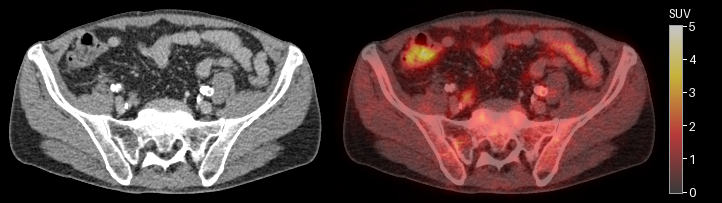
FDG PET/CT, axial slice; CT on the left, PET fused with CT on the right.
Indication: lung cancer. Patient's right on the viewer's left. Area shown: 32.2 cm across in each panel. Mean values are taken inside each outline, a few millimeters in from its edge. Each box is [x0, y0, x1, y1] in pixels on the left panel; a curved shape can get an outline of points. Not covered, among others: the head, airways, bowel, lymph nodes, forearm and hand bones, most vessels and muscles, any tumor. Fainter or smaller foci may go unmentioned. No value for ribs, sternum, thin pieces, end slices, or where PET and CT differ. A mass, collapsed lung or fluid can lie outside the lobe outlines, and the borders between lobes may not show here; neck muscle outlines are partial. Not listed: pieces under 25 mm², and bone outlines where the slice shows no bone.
Pelvic level.
Outlined structures:
- Left iliac artery: [201, 85, 212, 95]
- Right iliac artery: [110, 84, 120, 91]
- Left iliac vein: [200, 101, 212, 114]
- Right iliac vein: [115, 96, 123, 111]
- Left deep back muscles: [169, 164, 196, 186]; SUVmean 0.7
- Right deep back muscles: [135, 167, 160, 186]; SUVmean 0.8
- Left gluteus maximus: [224, 144, 279, 178]; SUVmean 0.6
- Right gluteus maximus: outline 44,139 59,142 88,156 105,170 106,177 95,177 47,154 40,146; SUVmean 0.6
- Left gluteus medius: outline 300,76 306,76 309,82 308,103 300,120 240,157 230,157 233,145 247,128 279,107; SUVmean 0.8
- Right gluteus medius: outline 24,76 31,78 44,102 91,139 96,154 44,134 30,124 20,95; SUVmean 0.8
- Right gluteus minimus: [33, 67, 59, 107]
- Left iliopsoas: [212, 67, 280, 115]; SUVmean 0.9
- Right iliopsoas: [55, 73, 111, 112]; SUVmean 1.0
- Left ilium: outline 291,44 301,51 302,59 292,72 283,96 238,133 227,152 223,171 215,182 204,185 199,170 208,150 224,131 225,121 250,114 274,93; SUVmean 1.4
- Right ilium: outline 38,43 61,96 85,114 103,115 106,134 129,167 130,179 126,185 108,172 101,152 81,121 50,96 39,67 27,54 30,47; SUVmean 1.3
- Sacrum: [104, 109, 224, 169]; SUVmean 1.6